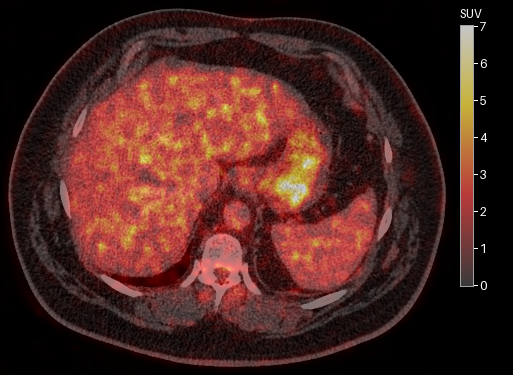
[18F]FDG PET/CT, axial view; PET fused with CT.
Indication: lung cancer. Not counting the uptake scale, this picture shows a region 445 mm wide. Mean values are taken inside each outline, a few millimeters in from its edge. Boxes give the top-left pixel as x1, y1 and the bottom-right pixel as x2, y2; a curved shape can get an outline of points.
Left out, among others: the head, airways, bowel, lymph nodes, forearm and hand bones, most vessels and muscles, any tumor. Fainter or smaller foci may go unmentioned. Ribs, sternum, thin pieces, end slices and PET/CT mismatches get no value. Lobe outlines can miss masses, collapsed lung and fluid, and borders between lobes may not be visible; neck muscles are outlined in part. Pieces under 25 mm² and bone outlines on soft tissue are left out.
Level of the lung bases and upper abdomen.
Structures:
- Liver: x1=67 y1=57 x2=309 y2=276; mean SUV 2.7
- Lower lobe of the right lung: outline 187,249 188,265 182,275 168,284 135,285 120,278 159,276 179,263
- Spleen: x1=270 y1=191 x2=376 y2=288; mean SUV 2.4
- Stomach with its contents: x1=246 y1=114 x2=331 y2=213; mean SUV 3.6; within 1 cm of its outline or inside it: peak above the display maximum of SUV 7
- Aorta: x1=223 y1=202 x2=249 y2=228; mean SUV 2.2
- IVC: x1=192 y1=174 x2=217 y2=198; mean SUV 2.1
- Left paraspinal muscles: x1=223 y1=289 x2=286 y2=330; mean SUV 1.0
- Right paraspinal muscles: x1=144 y1=286 x2=213 y2=324; mean SUV 0.8
- Vertebrae (parts of two levels): x1=200 y1=234 x2=240 y2=279 and x1=200 y1=279 x2=237 y2=304; mean SUV 1.8
- Right ribs: x1=73 y1=109 x2=85 y2=136 and x1=61 y1=183 x2=69 y2=218 and x1=181 y1=262 x2=200 y2=286 and x1=103 y1=276 x2=140 y2=296
- Left ribs: x1=384 y1=140 x2=391 y2=162 and x1=378 y1=209 x2=390 y2=239 and x1=241 y1=265 x2=260 y2=293 and x1=301 y1=291 x2=343 y2=308